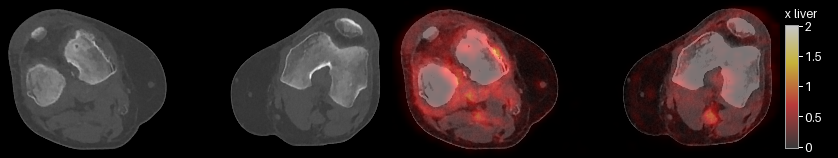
[18F]FDG PET/CT, transverse slice (bone window); CT on the left, PET fused with CT on the right.
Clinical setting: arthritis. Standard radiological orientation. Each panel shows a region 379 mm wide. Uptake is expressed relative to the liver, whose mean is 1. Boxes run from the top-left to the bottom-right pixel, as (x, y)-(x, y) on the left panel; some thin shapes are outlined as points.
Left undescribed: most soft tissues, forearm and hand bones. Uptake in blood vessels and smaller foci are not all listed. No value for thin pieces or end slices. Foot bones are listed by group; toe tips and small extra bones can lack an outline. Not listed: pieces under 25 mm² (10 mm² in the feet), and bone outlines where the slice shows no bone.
Knee region.
On this slice:
- Left femur: (280, 33)-(368, 107); mean uptake 0.1 times the liver's
- Right femur: (62, 29)-(115, 78) and (27, 63)-(61, 105); mean uptake 0.2 times the liver's away from the focus
- Left patella: (336, 17)-(362, 35); mean uptake 0.2 times the liver's
- Right patella: (30, 26)-(44, 38)
- Right tibia: (67, 69)-(101, 96)
There is a focus of increased uptake at the edge of the right femur (peak uptake 1.1 times the liver's mean), at (100, 47)-(110, 58). There is a focus of increased uptake in the right knee region, next to the right tibia (peak uptake 1.0 times the liver's mean), at (73, 92)-(80, 100). Focal uptake in the right knee region, next to the right femur, at (63, 72)-(68, 84): peak uptake 0.9 times the liver's mean. A blood vessel, other physiologic uptake, inflammation or a lesion can look like this.